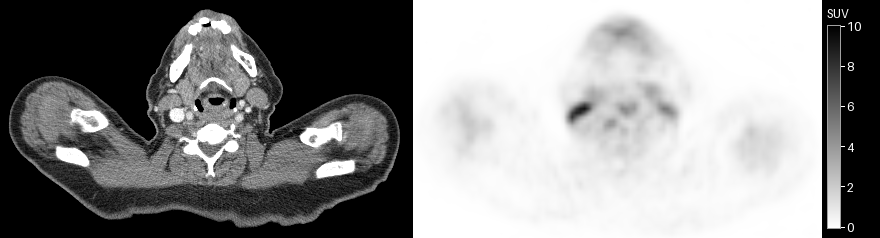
18F-FDG PET/CT, axial slice; left: CT; right: PET, darker meaning more uptake.
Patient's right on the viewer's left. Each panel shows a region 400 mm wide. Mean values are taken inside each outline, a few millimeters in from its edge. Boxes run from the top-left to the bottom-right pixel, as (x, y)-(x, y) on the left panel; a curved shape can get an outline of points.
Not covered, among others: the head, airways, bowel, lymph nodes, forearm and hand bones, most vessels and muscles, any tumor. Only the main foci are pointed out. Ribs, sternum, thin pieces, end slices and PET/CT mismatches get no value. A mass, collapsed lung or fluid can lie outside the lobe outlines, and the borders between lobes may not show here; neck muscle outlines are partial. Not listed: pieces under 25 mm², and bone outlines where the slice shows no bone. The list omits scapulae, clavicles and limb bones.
Level of the middle cervical spine.
Left paraspinal muscles (part), (217, 155)-(240, 180), mean SUV 0.8. Right paraspinal muscles (part) (172, 156)-(200, 178): mean SUV 0.7. The cervical vertebrae (parts of two levels) are at (200, 124)-(239, 143) and (198, 132)-(203, 140) and outline (181, 138) (188, 138) (191, 139) (192, 141) (196, 141) (197, 147) (207, 158) (211, 158) (212, 156) (216, 155) (221, 148) (229, 141) (236, 142) (237, 147) (222, 148) (222, 152) (220, 153) (219, 157) (212, 164) (212, 172) (214, 173) (214, 175) (212, 175) (207, 174) (207, 172) (209, 171) (209, 164) (207, 163) (205, 158) (201, 157) (199, 154) (189, 154) (188, 152) (184, 151) (184, 148) (187, 146) (189, 142) (185, 140) (180, 140) and (226, 148)-(236, 151).
Focal uptake at the level of the middle of the neck, far right of the midline, at (153, 89)-(189, 125): SUV up to 9.2 here. Focal uptake at the level of the middle of the neck, left of the midline, in front of the spine, at (232, 86)-(263, 118): SUV up to 5.1 here. Focal uptake at the level of the middle of the neck, over 4 cm in front of the spine, near the midline, at (190, 22)-(229, 42): SUV up to 4.6 here. A focus of increased uptake lies at the level of the middle of the neck, near the midline, in front of the spine, at (204, 102)-(224, 116); SUV up to 4.5 here. There is a focus of increased uptake at the level of the middle of the neck, right of the midline, next to the spine (SUV up to 4.0 here), at (191, 118)-(203, 129).